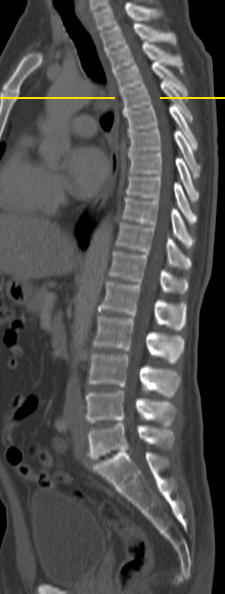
The yellow line on this side view shows where the following axial slice lies.
The line runs through the body of T5.
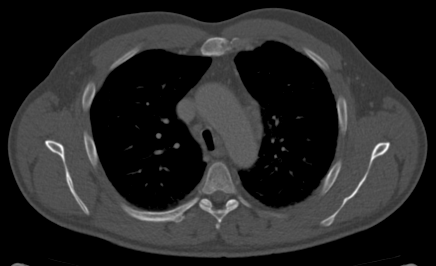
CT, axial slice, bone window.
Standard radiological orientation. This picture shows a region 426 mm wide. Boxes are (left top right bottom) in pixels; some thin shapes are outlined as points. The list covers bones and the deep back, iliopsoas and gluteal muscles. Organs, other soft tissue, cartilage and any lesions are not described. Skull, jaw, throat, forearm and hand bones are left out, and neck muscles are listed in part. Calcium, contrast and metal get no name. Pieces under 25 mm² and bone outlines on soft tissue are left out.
Structures:
- T5 vertebra: (203 161 233 193) and (200 200 237 221)
- Part of T6: (201 198 211 205) and (226 200 234 205)
- Left 3rd rib: (305 49 328 70)
- Left 4th rib: (337 98 347 133)
- Left 5th rib: (321 161 339 194)
- Left 6th rib: (235 190 251 206)
- Right 3rd rib: (109 49 137 70)
- Right 4th rib: (83 83 94 110)
- Right 5th rib: (84 134 97 167)
- Right 6th rib: outline 199,188 202,192 199,199 183,213 179,221 148,221 134,216 123,207 138,212 166,212 195,197
- Sternum: (201 37 233 54)
- Left scapula: outline 380,142 388,142 388,149 373,160 363,183 333,220 327,225 323,224 322,221 355,189 367,170 374,147
- Right scapula: outline 46,140 53,140 62,145 74,190 87,212 81,208 70,191 65,179 63,162 46,146
- Left deep back muscles: (224 212 262 236)
- Right deep back muscles: (175 212 213 237)